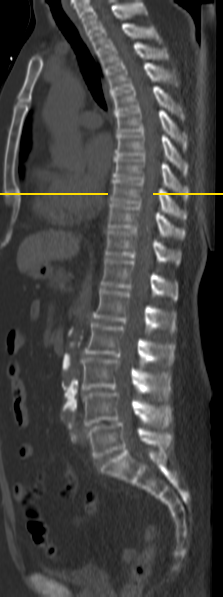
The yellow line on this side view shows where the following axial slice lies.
The line runs through the body of T9.
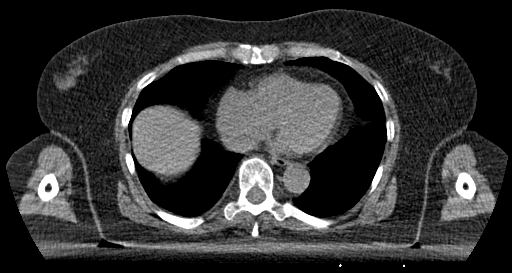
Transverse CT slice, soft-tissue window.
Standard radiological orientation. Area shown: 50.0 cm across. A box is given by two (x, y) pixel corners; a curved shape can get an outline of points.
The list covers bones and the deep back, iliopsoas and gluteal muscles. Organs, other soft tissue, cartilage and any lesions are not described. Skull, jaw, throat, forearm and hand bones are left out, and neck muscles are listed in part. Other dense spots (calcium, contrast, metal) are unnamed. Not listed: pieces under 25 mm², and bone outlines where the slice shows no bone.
The part of T8 is at (252, 224)-(257, 235). The T9 vertebra is at (224, 159)-(287, 219). Left 5th rib at (334, 53)-(350, 66). Left 6th rib at (375, 83)-(387, 101). Left 7th rib at (386, 122)-(393, 139). The left 8th rib is at (371, 167)-(380, 192). The left 9th rib is at outline (285, 203) (315, 219) (328, 223) (317, 226) (288, 214) (283, 206). Right 6th rib: (137, 73)-(153, 89). Right 7th rib at (123, 110)-(131, 126). Right 8th rib at (126, 154)-(134, 173). Right 9th rib: (158, 213)-(203, 227). The sternum is at (246, 47)-(269, 63). Left humerus: (456, 173)-(475, 198). The right humerus is at (38, 174)-(57, 200). Left deep back muscles at (260, 214)-(300, 233). The right deep back muscles are at (211, 213)-(251, 233).